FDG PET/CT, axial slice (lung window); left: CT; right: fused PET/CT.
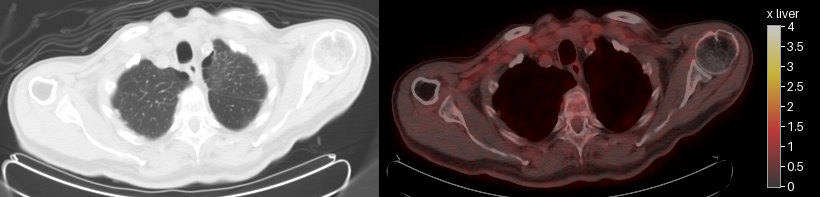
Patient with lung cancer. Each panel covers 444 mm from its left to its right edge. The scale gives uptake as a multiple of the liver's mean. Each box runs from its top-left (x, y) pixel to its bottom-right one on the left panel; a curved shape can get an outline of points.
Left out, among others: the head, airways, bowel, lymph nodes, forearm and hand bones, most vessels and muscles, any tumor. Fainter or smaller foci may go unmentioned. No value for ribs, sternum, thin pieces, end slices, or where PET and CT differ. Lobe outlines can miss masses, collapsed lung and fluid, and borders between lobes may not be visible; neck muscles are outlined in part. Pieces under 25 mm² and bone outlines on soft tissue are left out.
Thoracic level.
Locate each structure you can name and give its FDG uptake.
Outlined structures:
- Lower lobe of the left lung: (208, 94) to (262, 131); about 0.2 x liver
- Upper lobe of the left lung: (202, 39) to (267, 100); about 0.2 x liver
- Upper lobe of the right lung: (110, 59) to (191, 140); about 0.2 x liver
- Left lobe of the thyroid: (180, 27) to (198, 44)
- Right lobe of the thyroid: (163, 29) to (179, 49)
- Left paraspinal muscles: (201, 137) to (224, 157); about 0.4 x liver
- Right paraspinal muscles: (167, 140) to (193, 160); about 0.4 x liver
- Left clavicle: (227, 12) to (258, 23)
- Right clavicle: (121, 27) to (145, 40)
- Left humerus: (312, 30) to (355, 74); about 0.1 x liver
- Right humerus: (28, 77) to (56, 104); about 0.2 x liver
- Left scapula: outline (310, 59) (327, 77) (316, 80) (301, 105) (272, 134) (255, 144) (264, 133) (281, 122) (299, 101) (304, 71); about 0.2 x liver
- Right scapula: outline (65, 96) (93, 139) (118, 152) (132, 155) (143, 163) (95, 144) (78, 123) (64, 121) (56, 113) (56, 109)
- Vertebrae (parts of three levels): (185, 87) to (200, 95) and (180, 97) to (206, 117) and outline (185, 119) (194, 134) (200, 129) (201, 119) (216, 131) (201, 143) (197, 155) (188, 140) (174, 137); about 0.7 x liver
- Right ribs: (127, 54) to (139, 67) and (106, 82) to (114, 92) and (104, 106) to (112, 117) and (171, 116) to (180, 130) and (119, 131) to (139, 144)
- Left ribs: (230, 41) to (244, 52) and (260, 65) to (267, 74) and (269, 89) to (275, 100) and (255, 114) to (267, 126) and (207, 115) to (222, 129)